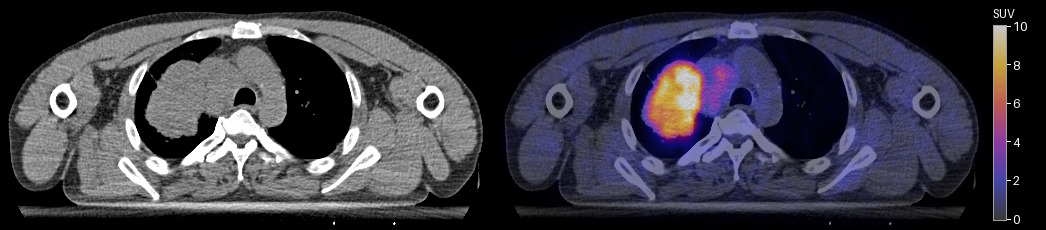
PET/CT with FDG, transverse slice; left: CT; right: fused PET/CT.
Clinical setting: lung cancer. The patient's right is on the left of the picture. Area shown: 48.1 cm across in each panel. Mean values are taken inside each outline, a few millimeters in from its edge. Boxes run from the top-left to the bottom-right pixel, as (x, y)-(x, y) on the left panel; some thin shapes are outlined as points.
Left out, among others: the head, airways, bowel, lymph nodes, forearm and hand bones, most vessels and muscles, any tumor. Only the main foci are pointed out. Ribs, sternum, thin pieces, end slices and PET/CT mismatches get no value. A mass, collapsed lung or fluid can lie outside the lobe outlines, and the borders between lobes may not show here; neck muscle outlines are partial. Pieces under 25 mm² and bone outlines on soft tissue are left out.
Chest.
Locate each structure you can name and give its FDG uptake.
Structures:
- Left lower lobe: (269, 129)-(333, 158)
- Left upper lobe: (268, 37)-(350, 142); SUVmean 0.4
- Right upper lobe: outline (174, 49) (154, 71) (153, 82) (146, 91) (142, 119) (167, 153) (189, 154) (184, 154) (183, 158) (163, 158) (148, 147) (137, 130) (135, 100) (149, 69) and (180, 39)-(218, 48)
- Aorta: (237, 48)-(287, 127); SUVmean 1.0
- Left deep back muscles: (246, 155)-(281, 182); SUVmean 0.6
- Right deep back muscles: (200, 155)-(235, 182); SUVmean 0.8
- Left humerus: (416, 85)-(443, 117); SUVmean 0.4
- Right humerus: (50, 83)-(76, 117); SUVmean 0.3
- Left scapula: outline (370, 145) (379, 153) (377, 160) (367, 167) (355, 170) (324, 192) (323, 189) (335, 182); SUVmean 1.1
- Right scapula: outline (124, 156) (157, 193) (157, 198) (153, 198) (144, 187) (131, 180) (120, 168) (119, 161); SUVmean 1.0
- Sternum: (232, 22)-(261, 37)
- Vertebrae (parts of two levels): (223, 109)-(259, 134) and (206, 139)-(236, 161) and (246, 140)-(256, 147) and (228, 145)-(256, 178); SUVmean 1.1
- Right ribs: (183, 32)-(202, 42) and (129, 66)-(145, 94) and (126, 120)-(139, 148) and outline (219, 120) (224, 131) (222, 140) (201, 160) (184, 165) (194, 149) (212, 135) and (148, 157)-(170, 173)
- Left ribs: (292, 31)-(311, 42) and (346, 72)-(359, 105) and (343, 129)-(358, 153) and outline (260, 129) (292, 159) (278, 160) (276, 154) (258, 140) (257, 133) and (308, 159)-(333, 171)
Increased uptake in the chest, right of the midline covers (149, 58)-(240, 143) (peak above SUV 10, the top of the scale).